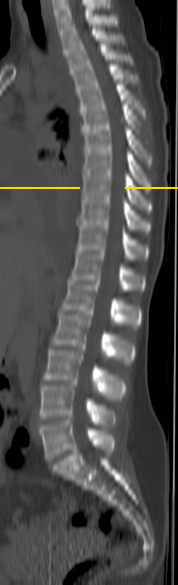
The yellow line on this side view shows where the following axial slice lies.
The line runs through the body of T9.
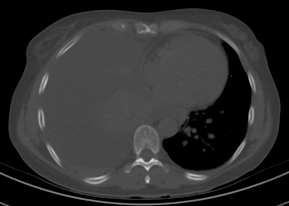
CT, axial slice, bone window.
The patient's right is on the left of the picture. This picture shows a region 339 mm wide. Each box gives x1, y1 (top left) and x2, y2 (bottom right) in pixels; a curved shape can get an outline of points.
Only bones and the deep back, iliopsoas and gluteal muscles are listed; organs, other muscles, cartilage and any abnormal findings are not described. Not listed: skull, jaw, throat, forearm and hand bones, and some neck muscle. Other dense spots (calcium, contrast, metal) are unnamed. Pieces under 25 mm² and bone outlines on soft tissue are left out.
[{"structure": "part of T8", "location": "x1=145 y1=176 x2=148 y2=182"}, {"structure": "T9 vertebra", "location": "x1=134 y1=125 x2=158 y2=154 and x1=124 y1=158 x2=167 y2=172"}, {"structure": "left 5th rib", "location": "x1=218 y1=33 x2=239 y2=53"}, {"structure": "left 6th rib", "location": "x1=248 y1=73 x2=255 y2=93"}, {"structure": "left 7th rib", "location": "x1=248 y1=107 x2=253 y2=125"}, {"structure": "left 8th rib", "location": "x1=229 y1=141 x2=245 y2=163"}, {"structure": "left 9th rib", "location": "x1=183 y1=172 x2=206 y2=180"}, {"structure": "right 5th rib", "location": "x1=56 y1=37 x2=78 y2=57"}, {"structure": "right 6th rib", "location": "x1=39 y1=73 x2=47 y2=94"}, {"structure": "right 7th rib", "location": "x1=38 y1=109 x2=44 y2=130"}, {"structure": "right 8th rib", "location": "x1=47 y1=144 x2=61 y2=167"}, {"structure": "right 9th rib", "location": "x1=84 y1=173 x2=113 y2=184"}, {"structure": "sternum", "location": "x1=137 y1=24 x2=155 y2=33"}, {"structure": "left deep back muscles", "location": "x1=151 y1=168 x2=182 y2=186"}, {"structure": "right deep back muscles", "location": "x1=114 y1=168 x2=143 y2=186"}]